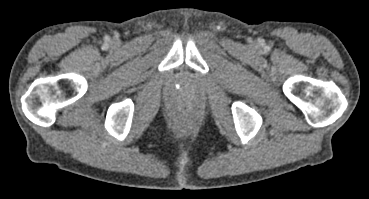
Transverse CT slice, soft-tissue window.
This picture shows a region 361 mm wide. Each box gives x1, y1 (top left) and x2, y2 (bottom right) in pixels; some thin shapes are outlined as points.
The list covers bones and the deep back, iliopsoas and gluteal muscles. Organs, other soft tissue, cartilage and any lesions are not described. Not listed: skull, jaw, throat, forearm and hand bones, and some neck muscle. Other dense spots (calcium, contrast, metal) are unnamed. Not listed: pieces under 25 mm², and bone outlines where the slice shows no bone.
Pelvis.
Left ischium: x1=232 y1=101 x2=262 y2=143. The left pubic body is at x1=186 y1=39 x2=208 y2=74. Right ischium at x1=104 y1=99 x2=133 y2=140. Right pubic body at x1=158 y1=39 x2=182 y2=71. The left femur is at x1=283 y1=75 x2=346 y2=126. Right femur at x1=21 y1=72 x2=87 y2=126. Left gluteus maximus: x1=201 y1=133 x2=322 y2=177. Right gluteus maximus: x1=43 y1=130 x2=165 y2=177. Left iliopsoas: x1=274 y1=52 x2=300 y2=71. The right iliopsoas is at x1=66 y1=46 x2=99 y2=68.